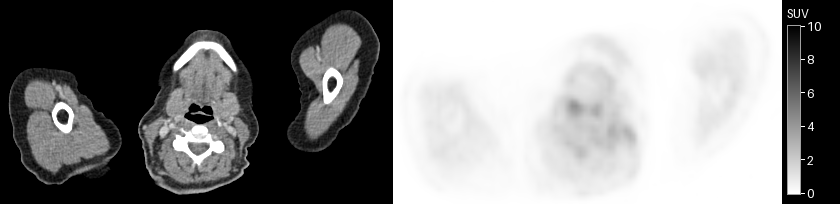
PET/CT with FDG, axial slice; left: CT; right: PET, darker meaning more uptake.
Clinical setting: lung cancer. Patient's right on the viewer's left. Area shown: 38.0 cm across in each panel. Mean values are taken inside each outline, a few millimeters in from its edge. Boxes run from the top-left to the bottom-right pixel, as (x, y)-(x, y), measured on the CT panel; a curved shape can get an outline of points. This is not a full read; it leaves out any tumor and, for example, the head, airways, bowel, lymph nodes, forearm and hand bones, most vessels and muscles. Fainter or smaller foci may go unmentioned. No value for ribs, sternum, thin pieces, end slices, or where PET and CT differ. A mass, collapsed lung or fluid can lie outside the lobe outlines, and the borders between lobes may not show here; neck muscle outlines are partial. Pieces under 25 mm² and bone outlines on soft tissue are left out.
Level of the middle cervical spine.
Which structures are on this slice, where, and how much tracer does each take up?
Anatomy and uptake:
Left humerus: (323, 67)-(342, 104); SUVmean about 0.7
Right humerus: (52, 102)-(73, 133); SUVmean about 0.7
Cervical vertebrae (parts of two levels): (192, 125)-(206, 135) and outline (184, 131) (195, 139) (186, 140) (186, 146) (195, 156) (200, 156) (209, 149) (209, 141) (200, 141) (209, 134) (209, 141) (212, 143) (220, 140) (223, 149) (220, 152) (212, 150) (200, 162) (195, 162) (185, 150) (175, 149) (173, 146) (176, 136) (186, 136)
Focal uptake at the level of the middle of the neck, right of the midline, in front of the spine, at (176, 101)-(187, 113): peak SUV 4.2 in this picture.